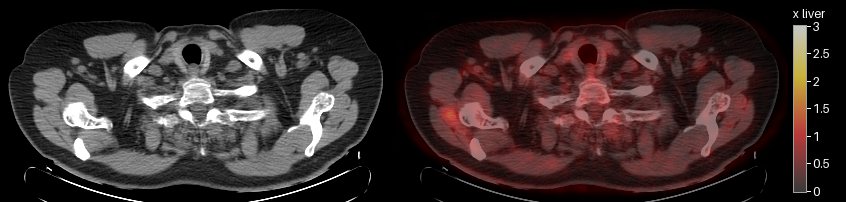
[18F]FDG PET/CT, axial view; CT on the left, PET fused with CT on the right.
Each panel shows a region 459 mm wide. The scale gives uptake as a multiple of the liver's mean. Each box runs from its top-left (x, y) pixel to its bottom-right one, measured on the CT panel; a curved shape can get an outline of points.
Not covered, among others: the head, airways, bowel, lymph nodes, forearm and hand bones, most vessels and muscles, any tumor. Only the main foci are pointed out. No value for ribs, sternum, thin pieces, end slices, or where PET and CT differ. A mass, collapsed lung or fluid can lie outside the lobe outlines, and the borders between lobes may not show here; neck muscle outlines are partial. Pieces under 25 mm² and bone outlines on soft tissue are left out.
Lower neck and top of the chest.
On this slice:
Left thyroid lobe: (199, 41) to (213, 68)
Right thyroid lobe: (172, 43) to (185, 67)
Left deep back muscles: (206, 123) to (234, 150); mean uptake 0.5 times the liver's
Right deep back muscles: (167, 121) to (195, 149); mean uptake 0.5 times the liver's
Left clavicle: (238, 50) to (261, 68)
Right clavicle: (125, 56) to (148, 76)
Left scapula: outline (320, 93) (331, 95) (333, 104) (321, 113) (321, 135) (312, 154) (307, 155) (305, 151) (313, 137) (310, 129) (305, 125) (291, 129) (300, 124) (314, 97); mean uptake 0.4 times the liver's
Right scapula: (63, 103) to (109, 132) and (74, 137) to (89, 159); mean uptake 0.6 times the liver's
Vertebrae (parts of three levels): (183, 78) to (208, 91) and (174, 89) to (213, 106) and (207, 109) to (233, 125) and (179, 111) to (193, 122) and (165, 115) to (178, 126); mean uptake 0.7 times the liver's
Right ribs: (142, 97) to (174, 108) and (157, 118) to (164, 123)
Left ribs: (217, 86) to (255, 96) and (226, 110) to (265, 120)